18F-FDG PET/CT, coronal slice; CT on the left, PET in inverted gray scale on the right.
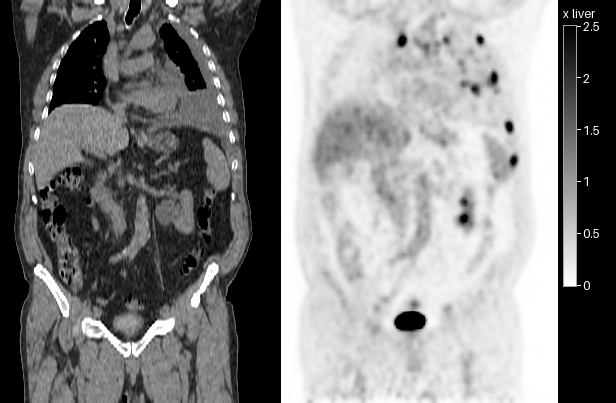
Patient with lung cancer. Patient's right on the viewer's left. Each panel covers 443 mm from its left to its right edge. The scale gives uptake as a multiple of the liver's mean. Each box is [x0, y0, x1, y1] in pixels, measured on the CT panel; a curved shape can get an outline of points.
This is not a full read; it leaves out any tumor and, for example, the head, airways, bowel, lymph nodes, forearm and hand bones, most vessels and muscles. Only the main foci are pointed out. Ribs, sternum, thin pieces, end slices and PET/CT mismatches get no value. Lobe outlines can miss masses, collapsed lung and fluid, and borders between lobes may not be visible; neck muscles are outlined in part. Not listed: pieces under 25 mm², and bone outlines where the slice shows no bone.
The plane lies in the middle of the trunk.
The left adrenal is at [153, 172, 168, 177]. Bladder, [113, 316, 143, 333], peak above the display maximum of 2.5 x liver. Left kidney [171, 191, 194, 233]: about 1.5 x liver. Liver [34, 103, 128, 190]: here 1.1 times the whole liver's mean. Lower lobe of the right lung at [78, 100, 98, 105] and [49, 103, 60, 111]. The middle lobe of the right lung is at [51, 75, 105, 102], about 0.4 x liver. The upper lobe of the right lung is at [57, 19, 108, 77], about 0.3 x liver. The spleen is at [202, 137, 230, 190], about 0.8 x liver. The stomach with its contents is at [144, 131, 178, 152], about 0.7 x liver. Left lobe of the thyroid: [142, 0, 150, 11]. Right lobe of the thyroid at [120, 0, 127, 11]. Heart muscle, [150, 84, 179, 115], about 0.6 x liver. Left atrium, [124, 81, 157, 108], about 0.7 x liver. Right atrium: [114, 100, 125, 108]. Left ventricle: [152, 91, 165, 108]. Aorta [128, 194, 148, 252] and [130, 28, 154, 46]: about 0.8 x liver. The left common iliac artery is at [130, 253, 135, 261]. The left external iliac or femoral artery is at [165, 303, 168, 308]. Right common iliac artery at [109, 250, 131, 261]. Right iliac artery at [93, 306, 96, 311]. The left external iliac or femoral vein is at [160, 306, 168, 318]. Right external iliac or femoral vein: [93, 309, 100, 318]. IVC at [113, 109, 127, 130] and [112, 159, 124, 190] and [115, 147, 118, 152]. Portal or splenic vein at [81, 144, 104, 158] and [173, 162, 179, 168]. Pulmonary artery [119, 53, 153, 74]: about 0.7 x liver. Right gluteus medius [29, 291, 42, 321]: about 0.4 x liver. Left gluteus minimus: [210, 281, 212, 286]. Right gluteus minimus [39, 281, 55, 315]: about 0.4 x liver. The left iliopsoas muscle is at [172, 272, 204, 340], about 0.4 x liver. The right iliopsoas muscle is at [62, 287, 89, 324] and [58, 334, 72, 352], about 0.5 x liver. Left pubis outline 167,319 173,319 173,327 170,330 166,330 165,333 154,333 143,349 137,355 133,355 132,344 141,341 144,334 155,322 166,322: about 0.5 x liver. Left iliac bone outline 213,262 217,266 217,271 204,287 203,293 199,294 198,305 192,305 192,297 200,290 204,283 207,269 213,265: about 0.5 x liver. Right acetabulum and pubis outline 84,319 99,322 121,344 129,344 129,355 123,355 122,352 119,352 117,347 108,340 107,336 87,336 82,327: about 0.7 x liver. The right iliac bone is at outline 36,266 42,266 43,269 46,269 58,287 58,290 66,300 68,315 62,315 59,303 56,297 53,296 48,284 38,274 34,274, about 0.7 x liver. The left clavicle is at [166, 0, 176, 5]. The right clavicle is at [95, 0, 103, 5]. Right ribs: [90, 16, 101, 24] and [73, 31, 78, 40] and [62, 47, 67, 52] and [53, 62, 58, 68] and [51, 75, 55, 83] and [47, 91, 51, 99] and [42, 109, 47, 118] and [34, 128, 38, 140] and [29, 162, 32, 174] and [32, 197, 36, 202]. The left ribs are at [169, 16, 178, 21] and [191, 28, 197, 36] and [203, 47, 209, 55] and [209, 62, 214, 71] and [214, 78, 219, 86] and [218, 97, 223, 105] and [223, 112, 228, 121] and [229, 131, 233, 143] and [232, 159, 236, 168] and [232, 194, 233, 199].
On PET there is increased uptake at [179, 216, 186, 221] and [182, 200, 184, 202], in or next to the left kidney (brightest of these: peak above the display maximum of 2.5 x liver).
Focal uptake in the chest, right of the midline, at [116, 34, 125, 46]: peak above the display maximum of 2.5 x liver. There is a focus of increased uptake in the lower chest or upper abdomen, left of the midline, next to a left rib (peak above the display maximum of 2.5 x liver), at [225, 122, 231, 130]. A focus of increased uptake lies in the chest, left of the midline, next to a left rib, at [196, 34, 202, 43]; peak above the display maximum of 2.5 x liver. A focus of increased uptake lies in the chest, left of the midline, next to a left rib, at [207, 72, 216, 86]; peak above the display maximum of 2.5 x liver. A focus of increased uptake lies in the chest, left of the midline, at [190, 84, 198, 93]; up to 2.4 x liver. A focus of increased uptake lies in the left lung field, at [163, 37, 167, 43]; up to 1.9 x liver.
There is increased uptake at [229, 156, 235, 165] (peak above the display maximum of 2.5 x liver).